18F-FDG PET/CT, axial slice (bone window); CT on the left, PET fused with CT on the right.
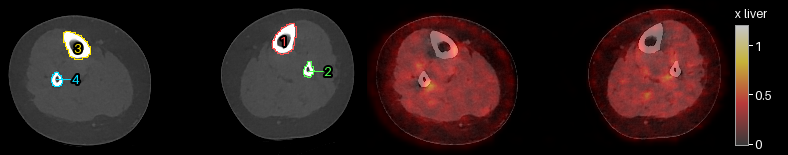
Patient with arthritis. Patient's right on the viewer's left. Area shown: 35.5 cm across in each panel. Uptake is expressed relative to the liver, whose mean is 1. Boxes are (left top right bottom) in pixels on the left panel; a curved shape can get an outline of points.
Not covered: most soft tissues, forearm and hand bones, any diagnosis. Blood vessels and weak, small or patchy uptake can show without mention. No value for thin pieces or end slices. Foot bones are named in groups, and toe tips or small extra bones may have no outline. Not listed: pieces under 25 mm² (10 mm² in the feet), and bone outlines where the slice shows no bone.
Lower legs.
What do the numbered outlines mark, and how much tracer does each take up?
1: left tibia, mean uptake 0.1 times the liver's
2: left fibula
3: right tibia, mean uptake 0.2 times the liver's
4: right fibula